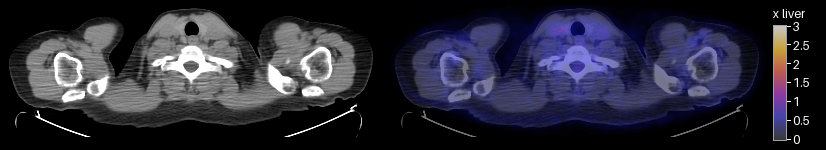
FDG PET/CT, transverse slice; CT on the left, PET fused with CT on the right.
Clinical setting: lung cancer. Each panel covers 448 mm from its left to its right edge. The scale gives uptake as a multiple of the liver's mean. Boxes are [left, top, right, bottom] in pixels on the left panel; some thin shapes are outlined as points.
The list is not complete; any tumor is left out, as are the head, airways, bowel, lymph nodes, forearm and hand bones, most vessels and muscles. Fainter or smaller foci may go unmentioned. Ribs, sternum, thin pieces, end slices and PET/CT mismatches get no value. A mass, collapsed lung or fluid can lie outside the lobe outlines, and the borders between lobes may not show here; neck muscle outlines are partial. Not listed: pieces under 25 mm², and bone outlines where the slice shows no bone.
Level of the thoracic inlet.
| Structure | Location | Uptake |
|---|---|---|
| left thyroid lobe | [196, 20, 206, 36] | - |
| right thyroid lobe | [176, 22, 185, 35] | - |
| left deep back muscles | [196, 74, 217, 96] | mean uptake 0.3 times the liver's |
| right deep back muscles | [163, 73, 184, 94] | mean uptake 0.3 times the liver's |
| left clavicle | [269, 67, 295, 92] | - |
| right clavicle | [87, 78, 106, 94] | - |
| left humerus | [301, 47, 331, 82] | mean uptake 0.2 times the liver's |
| right humerus | [54, 53, 81, 87] | mean uptake 0.3 times the liver's |
| left scapula | [302, 82, 321, 94] | - |
| right scapula | [63, 85, 85, 100] | - |
| vertebrae (parts of two levels) | [182, 46, 200, 52] and [161, 53, 220, 77] | - |
| right rib | [152, 55, 177, 65] | - |
| left rib | [209, 56, 231, 67] | - |